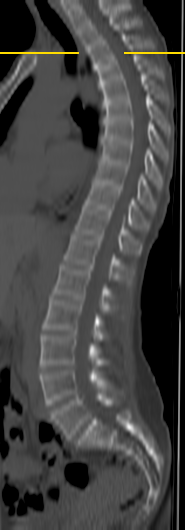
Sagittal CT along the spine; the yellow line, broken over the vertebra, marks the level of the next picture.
The slice is at T3.
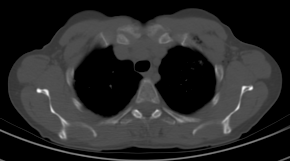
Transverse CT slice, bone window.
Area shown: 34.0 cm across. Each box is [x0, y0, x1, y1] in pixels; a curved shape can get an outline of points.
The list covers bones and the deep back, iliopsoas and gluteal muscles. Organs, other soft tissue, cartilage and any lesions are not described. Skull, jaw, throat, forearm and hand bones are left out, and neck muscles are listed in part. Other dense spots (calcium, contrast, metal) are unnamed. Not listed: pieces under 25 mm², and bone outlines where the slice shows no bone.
Structures:
T3 vertebra: [136, 81, 158, 102]
Part of T4: [151, 110, 160, 117] and [132, 110, 141, 116] and [164, 118, 174, 123] and [121, 118, 130, 123]
Left 1st rib: [182, 35, 197, 47]
Left 2nd rib: [215, 65, 222, 81]
Left 3rd rib: [212, 94, 218, 105]
Left 4th rib: [163, 107, 197, 122]
Right 1st rib: [100, 34, 107, 46]
Right 2nd rib: [67, 69, 73, 85]
Right 3rd rib: [72, 99, 81, 110]
Right 4th rib: [102, 107, 130, 124]
Sternum: [123, 25, 139, 37] and [150, 24, 163, 36]
Left clavicle: [157, 32, 172, 43]
Right clavicle: [116, 33, 131, 44]
Left scapula: outline 243,85 251,85 252,89 241,96 240,105 230,118 229,132 225,133 221,124 204,125 193,132 199,124 209,120 221,120 231,112 237,105
Right scapula: outline 37,88 48,90 51,104 56,112 66,120 78,119 88,124 95,131 95,135 87,127 71,124 66,128 66,138 61,138 60,121 50,110 48,98 37,92
Left deep back muscles: [151, 119, 174, 136]
Right deep back muscles: [119, 119, 144, 137]